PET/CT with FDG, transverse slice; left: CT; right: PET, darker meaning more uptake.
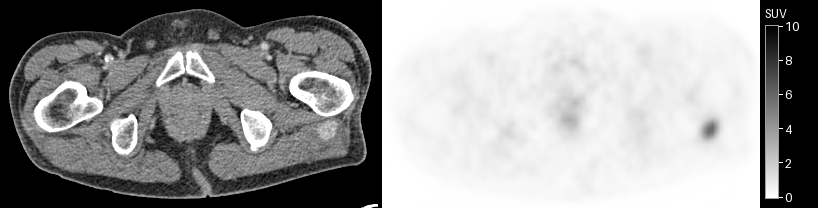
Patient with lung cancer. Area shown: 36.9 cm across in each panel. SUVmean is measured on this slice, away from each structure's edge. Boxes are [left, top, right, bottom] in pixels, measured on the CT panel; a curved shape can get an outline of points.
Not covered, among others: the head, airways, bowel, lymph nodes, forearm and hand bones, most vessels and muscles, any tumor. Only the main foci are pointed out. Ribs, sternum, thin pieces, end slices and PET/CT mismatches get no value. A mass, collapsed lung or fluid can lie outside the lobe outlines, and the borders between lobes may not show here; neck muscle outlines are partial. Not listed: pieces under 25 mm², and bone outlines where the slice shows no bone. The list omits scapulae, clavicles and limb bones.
Pelvis.
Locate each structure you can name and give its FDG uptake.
The left gluteus maximus is at [213, 122, 345, 178], mean SUV 0.6 outside the focus. Right gluteus maximus, [39, 138, 176, 181], mean SUV 0.5. Left iliopsoas muscle [277, 55, 301, 74]: mean SUV 0.8. The right iliopsoas muscle is at [76, 65, 96, 81], mean SUV 0.7. Left pelvic bone, [241, 109, 271, 149] and [186, 49, 214, 83], mean SUV 1.2. Right pelvic bone, [111, 115, 136, 154] and [157, 52, 183, 85], mean SUV 1.1.
There is a focus of increased uptake in the left gluteus maximus (SUV up to 6.0 here), at [322, 122, 333, 136].